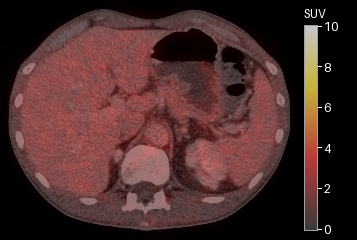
FDG PET/CT, axial view; PET fused with CT.
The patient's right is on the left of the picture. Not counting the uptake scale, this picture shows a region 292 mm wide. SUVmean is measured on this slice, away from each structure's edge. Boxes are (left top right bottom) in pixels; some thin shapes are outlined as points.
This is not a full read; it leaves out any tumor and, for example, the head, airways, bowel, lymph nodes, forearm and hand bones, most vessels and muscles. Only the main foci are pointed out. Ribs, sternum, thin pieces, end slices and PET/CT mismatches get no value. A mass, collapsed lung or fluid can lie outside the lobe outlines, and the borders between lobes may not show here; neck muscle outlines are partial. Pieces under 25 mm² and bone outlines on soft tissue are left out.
Abdomen.
On this slice:
Left adrenal: (175 127 188 141)
Right adrenal: (117 136 128 142)
Left kidney: (185 139 227 189); mean SUV 1.8
Right kidney: (112 150 122 155)
Liver: (21 27 167 195); mean SUV 1.8
Pancreas: (157 83 188 119); mean SUV 1.9
Spleen: (215 71 276 186); mean SUV 1.7
Stomach with its contents: (149 27 227 121); mean SUV 0.8
Aorta: (146 123 168 146); mean SUV 1.9
IVC: (121 113 144 135); mean SUV 1.7
Portal or splenic vein: (78 97 125 121) and (223 123 242 132); mean SUV 1.9
Left paraspinal muscles: (154 200 214 226); mean SUV 0.8
Right paraspinal muscles: (92 200 140 226); mean SUV 0.8
Vertebrae (parts of two levels): (121 145 168 184) and (154 190 168 209) and (121 193 136 210) and (129 200 160 210)
Right ribs: (23 63 34 73) and (15 94 22 106) and (15 131 22 146) and (35 173 48 186) and (80 198 95 203)
Left ribs: (266 62 276 73) and (277 93 284 104) and (277 130 282 141) and (249 173 262 187) and (204 197 224 203)